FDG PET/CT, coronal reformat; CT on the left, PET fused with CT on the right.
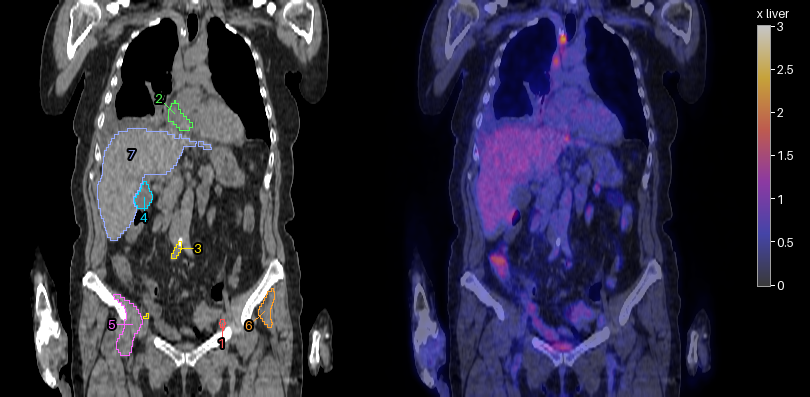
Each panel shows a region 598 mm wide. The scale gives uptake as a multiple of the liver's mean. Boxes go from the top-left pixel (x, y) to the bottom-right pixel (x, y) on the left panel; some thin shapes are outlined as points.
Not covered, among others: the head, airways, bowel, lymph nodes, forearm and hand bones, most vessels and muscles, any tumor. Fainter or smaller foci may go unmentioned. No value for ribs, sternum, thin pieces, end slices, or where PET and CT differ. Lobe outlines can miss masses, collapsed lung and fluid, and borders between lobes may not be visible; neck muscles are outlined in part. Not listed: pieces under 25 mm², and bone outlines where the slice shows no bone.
The plane lies in the middle of the trunk.
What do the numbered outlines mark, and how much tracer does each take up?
1: left external iliac or femoral vein
2: right atrium, about 0.7 x liver
3: right iliac or femoral artery
4: gallbladder
5: right iliopsoas muscle, about 0.4 x liver
6: left gluteus minimus, about 0.2 x liver
7: liver, here 1.0 times the whole liver's mean
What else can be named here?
Bladder: (176, 344) to (193, 349)
Lower lobe of the left lung: (245, 113) to (269, 143)
Middle lobe of the right lung: (116, 84) to (151, 115); about 0.3 x liver
Upper lobe of the left lung: (208, 19) to (264, 124); about 0.2 x liver
Upper lobe of the right lung: (122, 22) to (175, 90) and (165, 78) to (168, 90); about 0.3 x liver
Pancreas: (158, 175) to (181, 208) and (201, 166) to (213, 183); about 0.5 x liver
Stomach with its contents: (210, 147) to (243, 187); about 0.5 x liver
Heart muscle: outline (209, 100) (219, 100) (220, 103) (225, 103) (226, 106) (229, 106) (233, 113) (237, 113) (243, 125) (243, 137) (238, 143) (222, 143) (221, 140) (206, 137) (205, 133) (201, 133) (195, 127) (195, 122) (199, 122) (207, 131) (216, 134) (217, 138) (229, 138) (230, 141) (233, 141) (234, 138) (238, 137) (239, 128) (233, 116) (226, 112) (225, 108) (220, 108) (219, 105) (206, 105)
Left atrium: (182, 91) to (193, 108)
Left ventricle: (195, 106) to (238, 140); about 0.7 x liver
Aorta: (180, 188) to (193, 237) and (184, 47) to (207, 68); about 0.7 x liver
Left common iliac artery: (184, 241) to (191, 255)
Left external iliac artery: (222, 313) to (225, 318)
Right external iliac or femoral vein: (142, 319) to (148, 337)
IVC: (170, 213) to (178, 237) and (166, 122) to (178, 137)
Portal or splenic vein: (146, 175) to (170, 180) and (198, 169) to (202, 174)
Pulmonary artery: (185, 66) to (209, 87); about 0.6 x liver
Left gluteus medius: (274, 284) to (287, 324); about 0.2 x liver
Right gluteus minimus: (90, 294) to (105, 318)
Left iliopsoas muscle: outline (261, 275) (262, 280) (259, 287) (244, 303) (238, 319) (238, 330) (241, 337) (254, 338) (255, 341) (252, 352) (247, 358) (244, 358) (239, 352) (236, 343) (236, 328) (229, 324) (226, 315) (227, 300) (230, 303) (238, 294) (249, 291); about 0.2 x liver
Left iliac bone: outline (274, 259) (282, 266) (282, 277) (278, 277) (277, 280) (270, 284) (262, 299) (253, 306) (248, 321) (242, 324) (244, 306) (255, 291) (261, 287) (263, 278) (266, 277) (269, 266) (274, 262); about 0.3 x liver
Left pubis: outline (225, 328) (230, 328) (230, 337) (227, 340) (222, 340) (217, 346) (211, 346) (210, 349) (202, 352) (194, 365) (187, 365) (186, 353) (193, 353) (198, 347) (204, 347) (210, 338) (214, 337) (214, 334) (219, 334); about 0.5 x liver
Right iliac bone: outline (87, 272) (93, 272) (112, 299) (117, 300) (123, 306) (125, 318) (120, 318) (115, 305) (108, 305) (95, 290) (85, 287) (83, 278); about 0.4 x liver
Right pubis: outline (156, 338) (164, 341) (168, 347) (173, 347) (179, 353) (183, 353) (181, 365) (176, 365) (171, 355) (168, 355) (159, 346) (155, 346) (154, 341); about 0.7 x liver
Left clavicle: (254, 0) to (265, 5)
Right clavicle: (116, 0) to (128, 5)
Left humerus: (283, 0) to (313, 43); about 0.2 x liver
Right humerus: (67, 0) to (100, 58); about 0.3 x liver
Left scapula: (267, 3) to (274, 15)
Right scapula: (106, 0) to (118, 15); about 0.3 x liver
Vertebra: (193, 0) to (197, 2)
Right ribs: (150, 19) to (159, 27) and (132, 31) to (137, 37) and (122, 44) to (127, 52) and (117, 59) to (122, 68) and (111, 78) to (116, 87) and (105, 94) to (110, 102) and (98, 113) to (103, 127) and (95, 147) to (99, 158)
Left ribs: (225, 25) to (235, 33) and (245, 38) to (249, 46) and (253, 53) to (257, 58) and (257, 69) to (261, 77) and (261, 88) to (265, 96) and (266, 106) to (271, 118) and (270, 131) to (275, 143) and (269, 153) to (273, 165)
There is a focus of increased uptake in the chest, near the midline (up to 2.3 x liver), at (182, 34) to (188, 43). There is a focus of increased uptake in the chest, right of the midline (up to 1.7 x liver), at (176, 56) to (180, 65).